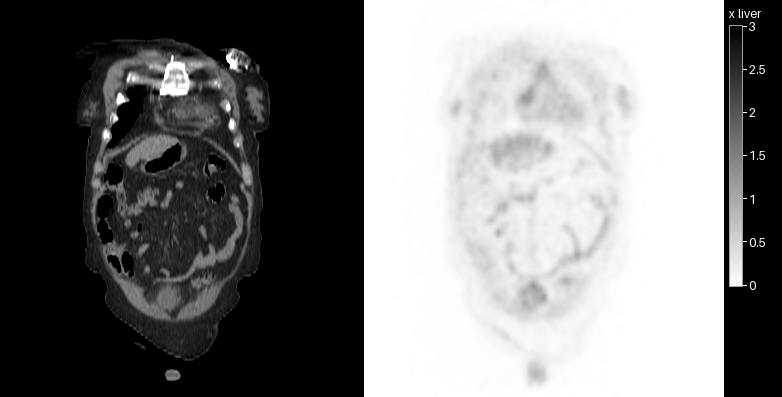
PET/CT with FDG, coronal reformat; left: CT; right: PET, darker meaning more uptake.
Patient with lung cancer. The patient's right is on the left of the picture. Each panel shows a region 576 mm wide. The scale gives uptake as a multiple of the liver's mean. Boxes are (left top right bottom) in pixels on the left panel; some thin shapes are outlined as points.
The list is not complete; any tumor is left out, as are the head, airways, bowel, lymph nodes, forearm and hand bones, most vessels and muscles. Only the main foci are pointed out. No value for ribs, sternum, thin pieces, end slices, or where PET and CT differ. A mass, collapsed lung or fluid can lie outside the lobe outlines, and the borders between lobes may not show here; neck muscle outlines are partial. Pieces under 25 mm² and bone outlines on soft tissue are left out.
The plane lies in the front part of the trunk.
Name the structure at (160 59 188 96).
Sternum.
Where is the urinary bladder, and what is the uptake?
At (160 291 175 308); peak uptake 1.0 times the liver's mean.
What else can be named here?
Stomach: (141 144 186 174); mean uptake 0.5 times the liver's
Left ribs: (227 103 229 112) and (229 119 234 127)
Right ribs: (117 94 123 102) and (110 116 116 121) and (104 131 109 137)
Right middle lobe: outline 131,94 136,94 141,100 139,112 136,118 132,119 130,127 119,138 118,143 113,143 112,146 109,146 113,140 113,125 117,125 120,121 120,106 125,106 126,103 132,102; mean uptake 0.2 times the liver's
Right ventricle: (179 106 208 118)
Liver: (126 138 178 165); here 0.8 times the whole liver's mean